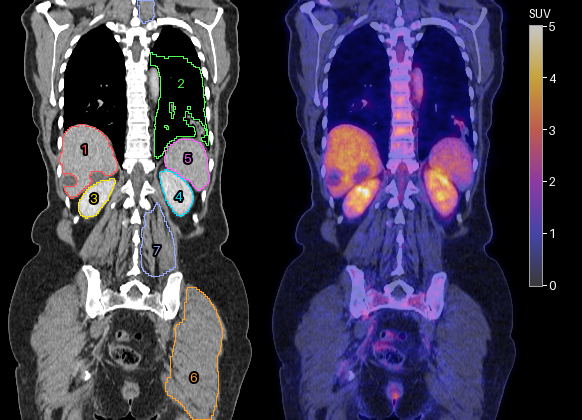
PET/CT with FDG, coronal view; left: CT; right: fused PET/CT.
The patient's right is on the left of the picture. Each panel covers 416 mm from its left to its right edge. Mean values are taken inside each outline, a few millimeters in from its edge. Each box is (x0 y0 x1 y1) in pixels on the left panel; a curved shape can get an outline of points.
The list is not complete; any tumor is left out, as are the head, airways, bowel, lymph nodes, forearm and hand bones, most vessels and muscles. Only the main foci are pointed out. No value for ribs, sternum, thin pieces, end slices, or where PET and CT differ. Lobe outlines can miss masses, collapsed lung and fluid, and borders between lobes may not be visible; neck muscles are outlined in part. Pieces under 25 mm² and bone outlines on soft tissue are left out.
The plane lies in the back part of the trunk.
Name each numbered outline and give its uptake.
1: liver, SUVmean 3.0
2: left lower lobe, SUVmean 0.7, well below the liver
3: right kidney, SUVmean 3.5, above the liver
4: left kidney, SUVmean 3.3, similar to the liver
5: spleen, SUVmean 2.3, below the liver
6: left gluteus maximus, SUVmean 0.6
7: left deep back muscles, SUVmean 0.7
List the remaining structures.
Right lower lobe: (63 54 125 164); SUVmean 0.8, well below the liver
Left upper lobe: (151 26 199 66); SUVmean 0.7, well below the liver
Right upper lobe: (64 24 122 80); SUVmean 0.6, well below the liver
Aorta: (148 66 159 106)
Right deep back muscles: (97 210 132 275) and (111 0 130 25); SUVmean 0.8
Right gluteus maximus: (33 285 82 419); SUVmean 0.6
Left gluteus medius: (182 283 185 286)
Right gluteus medius: (74 270 86 301); SUVmean 0.7
Left ilium: (163 272 181 318); SUVmean 1.4
Right ilium: (82 264 102 316); SUVmean 1.2
Right ischium: (84 371 89 380)
Sacrum: (100 279 164 316); SUVmean 1.6
Right clavicle: (56 0 62 3)
Left scapula: outline 218,7 221,7 221,14 210,32 216,67 216,80 214,81 214,58 211,39 209,38 208,30 200,23 197,23 195,19 204,24 209,22 210,24 215,20
Right scapula: outline 42,2 48,2 49,4 49,6 47,7 47,12 50,18 52,19 53,21 55,21 57,24 64,24 64,25 66,26 66,27 65,27 64,29 62,29 61,31 59,32 58,35 56,36 56,38 55,39 55,46 54,47 54,63 53,64 53,68 52,69 52,72 51,73 51,83 52,84 52,91 53,92 53,96 54,97 54,100 55,101 54,104 51,104 49,100 50,98 50,94 51,93 51,73 52,72 52,60 53,59 53,54 54,53 53,51 54,50 54,34 51,29 51,26 49,25 49,22 47,20 47,17 45,13 44,12 39,12 39,11 37,10 37,6 38,4 41,4; SUVmean 0.8
Vertebrae (parts of 18 levels): (132 0 134 3) and (133 7 136 16) and (130 17 139 25) and (116 21 155 36) and (123 37 132 44) and (139 37 149 44) and (127 51 144 65) and (126 66 143 80) and (127 79 144 93) and (127 94 146 106) and (128 109 148 121) and (126 124 149 138) and (125 141 150 156) and (125 159 150 171) and (121 180 131 192) and outline 145,182 147,182 148,185 152,187 152,192 146,192 145,194 144,192 142,193 142,207 140,205 142,198 141,191 and (123 197 128 207) and (145 199 149 209) and (130 201 132 205) and (111 202 114 207) and (130 208 139 222) and (121 221 124 224) and (132 231 138 245) and (133 247 136 263) and (127 264 139 275); SUVmean 2.1
Right ribs: (88 15 102 25) and (107 22 114 29) and (115 36 120 40) and (70 37 77 46) and (123 47 126 55) and (64 51 70 59) and (125 62 127 66) and (59 64 64 72) and (59 81 62 91) and (59 97 62 108) and (59 118 61 128) and (57 139 61 147) and (57 167 59 175) and (65 197 68 207) and (74 217 75 222)
Left ribs: outline 158,19 173,19 174,21 185,22 192,33 177,23 156,23 and (151 34 157 38) and (192 37 199 48) and (145 47 149 57) and (198 52 203 61) and (201 67 207 80) and (205 88 209 100) and (206 109 209 121) and (209 133 211 145) and (210 159 213 171) and (151 163 153 170) and (202 191 205 200) and (193 216 197 222)
Increased uptake in or close to the left kidney lies at (179 180 181 183); peak SUV 4.7 in this picture. On PET there is increased uptake at (93 187 103 196), in or next to the right kidney (peak above SUV 5, the top of the scale).